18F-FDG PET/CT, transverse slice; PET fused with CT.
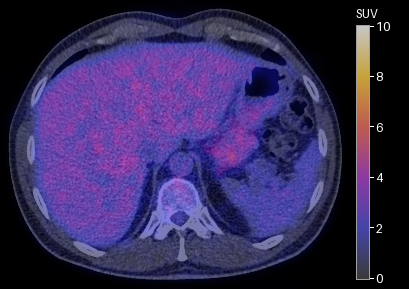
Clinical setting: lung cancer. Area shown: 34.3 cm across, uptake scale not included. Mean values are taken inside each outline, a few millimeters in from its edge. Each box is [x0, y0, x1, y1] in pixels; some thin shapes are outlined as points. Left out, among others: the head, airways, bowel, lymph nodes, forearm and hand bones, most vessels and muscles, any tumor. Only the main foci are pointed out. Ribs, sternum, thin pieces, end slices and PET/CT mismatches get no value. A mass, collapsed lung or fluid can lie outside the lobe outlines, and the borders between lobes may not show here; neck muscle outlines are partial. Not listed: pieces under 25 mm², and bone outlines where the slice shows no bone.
Abdomen.
Outlined structures:
Liver: [36, 42, 255, 244]; SUVmean about 3.0
Left lower lobe: [271, 56, 282, 62]
Right lower lobe: [62, 54, 79, 67]
Left upper lobe: [263, 51, 276, 58]
Pancreas: [256, 160, 275, 184]
Spleen: [222, 146, 316, 235]; SUVmean about 2.1, below the liver
Stomach: [214, 63, 292, 164]; SUVmean about 2.1; in or next to it: peak SUV 4.8 in this picture
Aorta: [168, 152, 193, 175]; SUVmean about 2.3, below the liver
Inferior vena cava: [142, 145, 156, 161]
Left deep back muscles: [186, 236, 250, 264]; SUVmean about 0.7
Right deep back muscles: [116, 237, 178, 264]; SUVmean about 0.7
Vertebrae (parts of two levels): [154, 179, 210, 239] and [179, 239, 185, 259]; SUVmean about 2.3
Right ribs: [31, 77, 45, 104] and [28, 136, 33, 161] and [33, 188, 47, 218] and [139, 212, 159, 238] and [74, 242, 102, 256]
Left ribs: [303, 76, 318, 99] and [319, 129, 326, 155] and [308, 180, 322, 210] and [200, 208, 222, 233] and [254, 234, 282, 248]